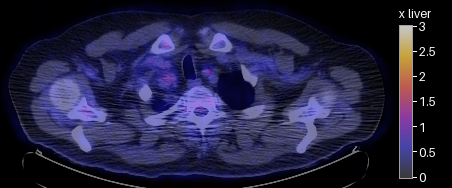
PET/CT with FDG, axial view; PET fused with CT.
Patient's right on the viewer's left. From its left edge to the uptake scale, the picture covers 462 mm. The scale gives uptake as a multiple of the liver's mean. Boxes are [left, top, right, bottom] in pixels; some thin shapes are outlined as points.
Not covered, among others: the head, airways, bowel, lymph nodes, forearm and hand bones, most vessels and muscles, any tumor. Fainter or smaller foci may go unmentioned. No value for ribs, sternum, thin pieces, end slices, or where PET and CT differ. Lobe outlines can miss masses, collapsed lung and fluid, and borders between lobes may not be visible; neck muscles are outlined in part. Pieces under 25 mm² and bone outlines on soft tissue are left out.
Level of the thoracic inlet.
| Structure | Location | Uptake |
|---|---|---|
| left upper lobe | [219, 73, 252, 108] | mean uptake 0.2 times the liver's |
| right upper lobe | [154, 104, 161, 108] | - |
| left deep back muscles | [207, 121, 230, 146] | mean uptake 0.4 times the liver's |
| right deep back muscles | [170, 123, 197, 147] | mean uptake 0.4 times the liver's |
| left clavicle | [210, 33, 233, 51] | mean uptake 0.6 times the liver's |
| right clavicle | [150, 35, 173, 53] | mean uptake 0.7 times the liver's |
| left humerus | [314, 86, 338, 110] | - |
| right humerus | [49, 77, 84, 113] | mean uptake 0.3 times the liver's |
| left scapula | outline 312,96 329,109 329,112 313,122 317,134 300,152 297,147 307,128 301,121 289,122 286,113 290,108 305,106 | mean uptake 0.5 times the liver's |
| right scapula | [67, 99, 106, 150] | mean uptake 0.6 times the liver's |
| vertebrae (parts of two levels) | [187, 87, 205, 95] and outline 201,90 207,90 211,94 215,108 225,113 225,116 211,119 202,132 193,121 173,122 174,117 187,108 187,99 | - |
| right ribs | [140, 86, 152, 100] and outline 182,98 185,105 168,114 163,123 156,125 147,121 149,117 166,111 | - |
| left ribs | [242, 67, 256, 86] and [215, 94, 224, 104] and [241, 107, 262, 118] | - |